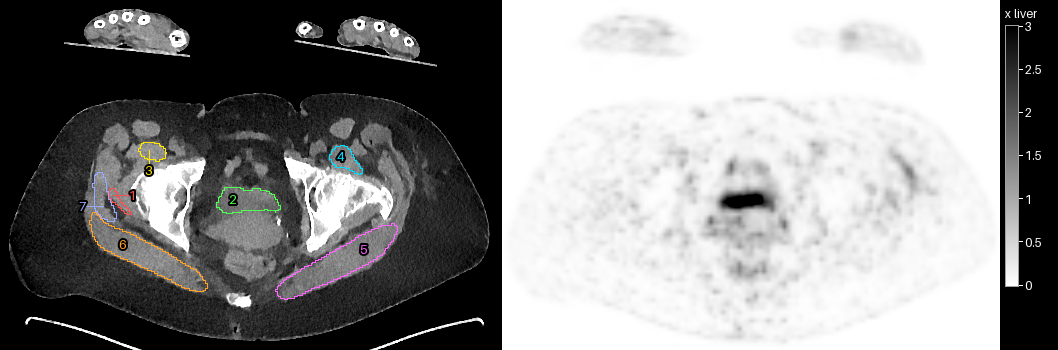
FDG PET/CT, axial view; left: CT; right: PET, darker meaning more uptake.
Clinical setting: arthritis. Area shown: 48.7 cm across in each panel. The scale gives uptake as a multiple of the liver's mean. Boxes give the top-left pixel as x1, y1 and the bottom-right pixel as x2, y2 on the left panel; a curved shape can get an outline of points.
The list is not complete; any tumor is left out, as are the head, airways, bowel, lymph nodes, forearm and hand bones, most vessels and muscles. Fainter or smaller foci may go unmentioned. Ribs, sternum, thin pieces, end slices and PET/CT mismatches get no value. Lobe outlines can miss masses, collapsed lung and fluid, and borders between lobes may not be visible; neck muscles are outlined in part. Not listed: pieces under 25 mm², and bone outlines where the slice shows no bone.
The slice passes through the pelvis.
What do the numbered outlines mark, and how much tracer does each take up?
1: right gluteus minimus
2: urinary bladder, peak above 3 times the liver's mean, the top of the scale
3: right iliopsoas, mean uptake 0.1 times the liver's
4: left iliopsoas, mean uptake 0.1 times the liver's
5: left gluteus maximus, mean uptake 0.2 times the liver's
6: right gluteus maximus, mean uptake 0.2 times the liver's
7: right gluteus medius, mean uptake 0.3 times the liver's
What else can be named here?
Left femoral artery: x1=318 y1=142 x2=325 y2=151
Right femoral artery: x1=169 y1=140 x2=177 y2=150
Left femoral vein: x1=309 y1=143 x2=319 y2=154
Right femoral vein: x1=175 y1=146 x2=185 y2=156
Left acetabulum, superior pubic ramus and ischium: outline 285,156 324,171 311,188 309,200 315,207 340,217 340,227 326,243 311,252 307,250 312,222 305,204 305,188 290,177; mean uptake 0.3 times the liver's
Right hip bone around the acetabulum: outline 198,161 205,161 205,166 200,178 189,188 188,207 183,214 183,233 188,242 186,250 153,229 149,219 171,210 178,198 178,184 166,168; mean uptake 0.3 times the liver's
Coccyx or lowest sacrum: x1=227 y1=294 x2=249 y2=306
Left femur: x1=316 y1=171 x2=392 y2=220; mean uptake 0.2 times the liver's
Right femur: x1=129 y1=168 x2=180 y2=218; mean uptake 0.1 times the liver's
Increased uptake in or close to the urinary bladder lies at x1=219 y1=192 x2=267 y2=208; peak above 3 times the liver's mean, the top of the scale.